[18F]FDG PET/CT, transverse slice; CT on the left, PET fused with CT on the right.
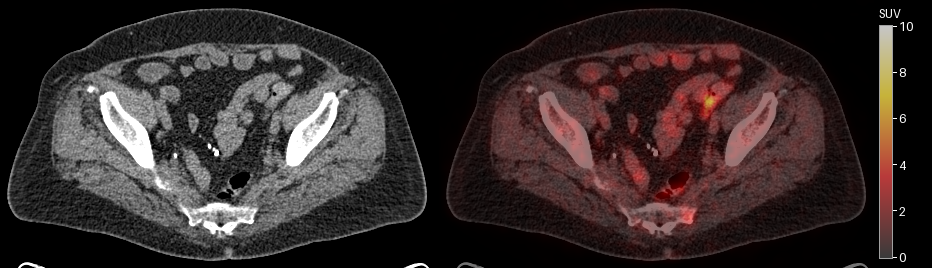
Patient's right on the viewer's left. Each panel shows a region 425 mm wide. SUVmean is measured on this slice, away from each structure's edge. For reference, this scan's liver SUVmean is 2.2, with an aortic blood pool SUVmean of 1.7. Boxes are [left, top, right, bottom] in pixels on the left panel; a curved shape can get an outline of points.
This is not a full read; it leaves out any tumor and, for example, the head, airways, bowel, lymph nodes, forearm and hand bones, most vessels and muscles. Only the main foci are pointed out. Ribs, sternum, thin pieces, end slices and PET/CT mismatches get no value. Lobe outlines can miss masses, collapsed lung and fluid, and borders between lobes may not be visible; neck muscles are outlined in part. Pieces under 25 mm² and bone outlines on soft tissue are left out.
Pelvic level.
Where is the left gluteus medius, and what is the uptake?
At [305, 101, 381, 172]; mean SUV 0.9.
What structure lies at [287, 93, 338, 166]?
Left iliac bone, mean SUV 1.6.
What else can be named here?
Left gluteus minimus: outline 348,96 360,96 364,103 341,134 320,151 315,151 335,124 341,104; mean SUV 0.8
Right iliac bone: [101, 93, 153, 169] and [154, 176, 166, 189]; mean SUV 1.7
Right gluteus minimus: outline 82,95 90,96 95,101 104,123 127,154 113,146 87,120 79,100; mean SUV 0.9
Right iliac vein: [161, 113, 172, 129]
Left iliopsoas muscle: [281, 76, 343, 126]; mean SUV 0.9
Left iliac vein: [270, 119, 280, 134]
Left iliac artery: [273, 110, 281, 118]
Right gluteus medius: [54, 102, 135, 174]; mean SUV 1.0
Right iliopsoas muscle: [94, 78, 155, 124]; mean SUV 0.8
Sacrum: [181, 202, 255, 234]; mean SUV 1.3
Right gluteus maximus: outline 61,162 95,164 123,176 145,192 169,202 183,218 183,229 168,228 64,177 59,171; mean SUV 0.7
Left gluteus maximus: outline 345,164 369,167 370,175 357,186 321,201 283,223 272,228 259,226 259,216 279,196 319,173; mean SUV 0.7
Right iliac artery: [156, 96, 166, 115]
Further areas of uptake in the abdomen or pelvis: [265, 94, 276, 114]; SUV up to 6.7 here.